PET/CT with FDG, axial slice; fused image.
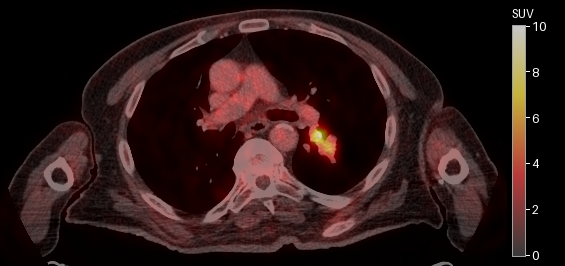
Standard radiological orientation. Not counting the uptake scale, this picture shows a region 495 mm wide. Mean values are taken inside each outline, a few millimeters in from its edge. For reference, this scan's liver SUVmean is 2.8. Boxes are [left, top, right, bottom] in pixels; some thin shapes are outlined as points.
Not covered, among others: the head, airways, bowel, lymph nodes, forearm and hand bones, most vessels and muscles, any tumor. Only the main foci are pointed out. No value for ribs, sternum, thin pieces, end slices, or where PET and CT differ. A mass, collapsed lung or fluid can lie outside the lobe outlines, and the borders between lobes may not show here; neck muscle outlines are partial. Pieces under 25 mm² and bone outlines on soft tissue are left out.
The slice passes through the chest.
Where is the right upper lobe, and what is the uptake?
At [127, 36, 238, 160]; SUVmean about 0.6, well below the liver.
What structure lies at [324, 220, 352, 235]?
Left scapula.
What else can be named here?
Left ribs: [312, 25, 346, 44] and [372, 67, 388, 96] and [386, 117, 394, 146] and [363, 161, 386, 190] and outline 282,167 306,188 348,201 335,207 313,200 310,193 301,193 295,184 280,175
Left deep back muscles: [275, 198, 308, 217]; SUVmean about 1.1
Sternum: [239, 19, 268, 32]
Right humerus: [44, 157, 73, 191]; SUVmean about 0.7
Right ribs: [170, 33, 203, 58] and [126, 84, 143, 116] and [119, 142, 134, 173] and outline 234,170 243,175 244,185 225,213 212,220 206,220 207,214 220,204 234,187 237,179 and outline 144,194 151,194 165,202 180,220 167,217 165,213 159,212 144,198
Vertebrae (parts of two levels): [238, 139, 271, 156] and outline 272,147 282,156 277,164 278,180 297,190 302,198 296,201 282,193 256,195 235,212 233,202 249,184 244,167 257,167 268,162 and [235, 154, 242, 167] and [264, 199, 272, 210]; SUVmean about 1.4
Pulmonary artery: outline 249,65 262,67 278,92 289,101 317,111 317,121 310,123 305,116 279,109 262,96 256,96 245,112 231,120 213,121 213,114 243,84 244,71; SUVmean about 2.4, similar to the liver
Left humerus: [438, 148, 468, 184]; SUVmean about 1.0
Left upper lobe: [249, 30, 385, 132]; SUVmean about 0.5, well below the liver
Right deep back muscles: [233, 201, 265, 223]; SUVmean about 1.1
Right lower lobe: [135, 133, 242, 212]; SUVmean about 0.6, well below the liver
Left lower lobe: [293, 124, 385, 193]; SUVmean about 0.5, well below the liver
Aorta: [209, 59, 240, 90] and [269, 124, 297, 150]; SUVmean about 2.3, below the liver
A focus of increased uptake lies in the left lung field, in or next to the left lower lobe, at [309, 126, 335, 156]; peak SUV 9.0 in this picture.